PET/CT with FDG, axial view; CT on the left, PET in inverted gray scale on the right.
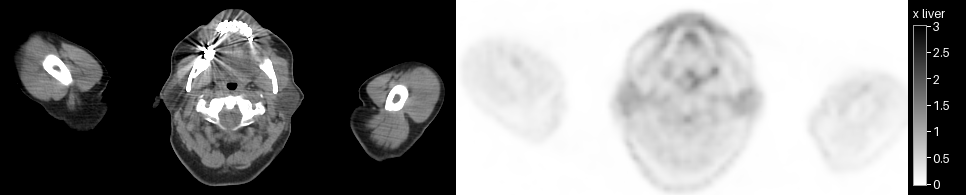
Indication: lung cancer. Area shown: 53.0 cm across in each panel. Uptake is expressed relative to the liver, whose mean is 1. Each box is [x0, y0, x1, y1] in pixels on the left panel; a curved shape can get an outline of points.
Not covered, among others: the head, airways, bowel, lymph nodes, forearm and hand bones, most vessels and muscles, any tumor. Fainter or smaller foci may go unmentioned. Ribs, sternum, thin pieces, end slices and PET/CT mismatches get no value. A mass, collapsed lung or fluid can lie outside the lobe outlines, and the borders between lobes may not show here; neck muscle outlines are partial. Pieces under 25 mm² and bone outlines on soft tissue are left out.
Level of the upper cervical spine.
The left humerus is at [385, 85, 407, 110]. Right humerus: [44, 55, 71, 84]. Cervical vertebrae (parts of two levels) at [223, 96, 240, 107] and [197, 99, 222, 123] and [238, 99, 264, 125].